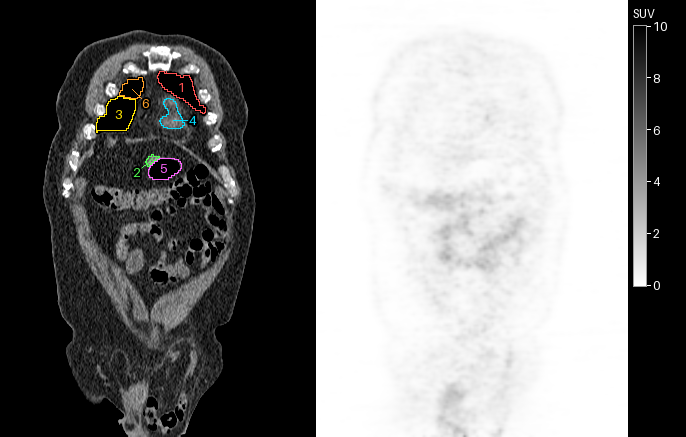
PET/CT with FDG, coronal view; CT on the left, PET in inverted gray scale on the right.
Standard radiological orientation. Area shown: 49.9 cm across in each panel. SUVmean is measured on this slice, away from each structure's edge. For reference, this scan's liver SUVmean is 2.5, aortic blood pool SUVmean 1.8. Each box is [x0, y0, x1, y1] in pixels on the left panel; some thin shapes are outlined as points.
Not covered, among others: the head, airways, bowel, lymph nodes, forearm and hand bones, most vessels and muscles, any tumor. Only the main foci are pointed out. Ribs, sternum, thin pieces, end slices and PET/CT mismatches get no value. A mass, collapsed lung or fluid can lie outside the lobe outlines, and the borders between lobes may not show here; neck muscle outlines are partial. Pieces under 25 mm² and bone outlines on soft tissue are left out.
The plane lies in the front part of the trunk.
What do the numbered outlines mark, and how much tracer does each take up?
1: left upper lobe, SUVmean about 0.3, well below the liver
2: liver
3: right middle lobe, SUVmean about 0.3, well below the liver
4: right ventricle
5: stomach, SUVmean about 0.2, well below the liver
6: right upper lobe
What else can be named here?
Sternum: [147, 47, 171, 70]
Right ribs: [106, 84, 114, 97] and [94, 105, 103, 115] and [83, 124, 93, 138]
Left ribs: [199, 90, 209, 102] and [204, 113, 215, 125] and [213, 135, 220, 149]